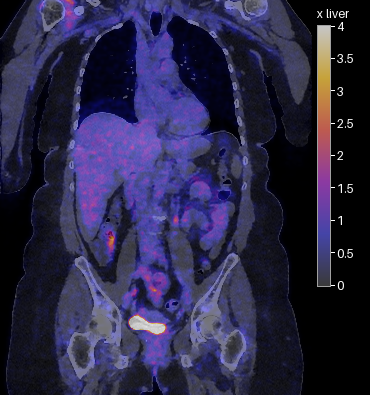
FDG PET/CT, coronal view; fused image.
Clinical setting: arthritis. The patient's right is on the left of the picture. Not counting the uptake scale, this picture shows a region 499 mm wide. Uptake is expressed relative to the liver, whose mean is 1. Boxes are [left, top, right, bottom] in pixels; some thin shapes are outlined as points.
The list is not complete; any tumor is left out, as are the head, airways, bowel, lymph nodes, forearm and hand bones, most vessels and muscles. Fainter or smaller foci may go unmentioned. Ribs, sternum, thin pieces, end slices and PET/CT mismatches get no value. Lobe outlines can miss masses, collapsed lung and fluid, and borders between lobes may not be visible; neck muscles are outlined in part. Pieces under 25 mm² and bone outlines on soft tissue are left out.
The plane lies in the middle of the trunk.
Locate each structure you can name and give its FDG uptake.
The left adrenal gland is at [175, 175, 181, 181]. The urinary bladder is at [132, 321, 153, 330] and [160, 327, 167, 329], peak over 4 x liver, where the scale ends. Liver, [74, 112, 160, 241], here 1.0 times the whole liver's mean. The left lower lobe is at [203, 95, 239, 140], mean uptake 0.1 times the liver's. Right lower lobe: [79, 106, 135, 121]. Right middle lobe, [79, 81, 132, 111], mean uptake 0.3 times the liver's. Left upper lobe [168, 16, 232, 106]: mean uptake 0.2 times the liver's. The right upper lobe is at [80, 21, 134, 94], mean uptake 0.2 times the liver's. The pancreas is at [178, 160, 199, 178], mean uptake 0.6 times the liver's. The spleen is at [231, 154, 242, 178]. The stomach is at [166, 135, 210, 159], mean uptake 0.7 times the liver's. The right thyroid lobe is at [145, 0, 150, 9]. The myocardium is at outline 182,95 196,97 203,104 208,114 205,128 195,134 181,135 169,130 168,121 176,129 183,131 196,129 202,124 202,112 199,107 193,101 178,99, mean uptake 0.7 times the liver's. The left atrium is at [165, 100, 175, 116]. Right atrium [133, 91, 161, 125]: mean uptake 0.8 times the liver's. Left ventricle [169, 100, 201, 130]: mean uptake 0.8 times the liver's. Aorta [154, 164, 168, 199] and [145, 81, 167, 103] and [152, 40, 172, 58]: mean uptake 0.9 times the liver's. Left common iliac artery: [157, 246, 166, 266]. Left iliac artery: [182, 291, 185, 296]. The right iliac artery is at outline 149,256 152,256 150,263 142,271 138,278 134,278 136,269 144,261 148,260 and [126, 290, 130, 296]. The left external iliac vein is at [182, 297, 189, 310]. The left common iliac vein is at [151, 247, 156, 258]. The right common iliac vein is at [140, 249, 149, 261]. The right iliac vein is at [122, 296, 129, 308]. Inferior vena cava, [133, 161, 153, 245] and [138, 121, 156, 138], mean uptake 0.8 times the liver's. Pulmonary artery, [154, 60, 174, 79], mean uptake 0.9 times the liver's. Left gluteus medius, [229, 264, 251, 326], mean uptake 0.3 times the liver's. The right gluteus medius is at [57, 271, 79, 335], mean uptake 0.2 times the liver's. The left gluteus minimus is at [218, 277, 231, 326], mean uptake 0.3 times the liver's. The right gluteus minimus is at [75, 271, 91, 329], mean uptake 0.3 times the liver's. Left iliopsoas outline 172,224 177,226 189,246 194,283 196,285 215,271 216,267 223,261 217,278 196,300 190,300 186,296 175,274 171,258 171,242 169,241 171,239: mean uptake 0.3 times the liver's. Right iliopsoas outline 130,234 134,239 133,274 126,293 116,304 97,284 91,269 92,267 101,279 114,282 122,245: mean uptake 0.2 times the liver's. Left ilium and acetabulum outline 230,252 237,254 237,260 224,276 217,296 216,304 220,311 220,316 217,319 208,318 196,322 196,328 203,332 206,339 194,344 190,336 191,314 194,305 218,278 224,266 225,257: mean uptake 0.4 times the liver's. The left ischium is at [180, 354, 191, 365], mean uptake 0.3 times the liver's. The right ilium and acetabulum are at outline 80,255 85,257 93,279 104,291 104,294 114,302 120,314 120,339 117,346 114,341 113,343 107,343 107,337 115,330 114,327 101,316 93,316 91,313 93,296 86,277 75,264 75,257, mean uptake 0.4 times the liver's. Right ischium [114, 354, 127, 368]: mean uptake 0.5 times the liver's. The right clavicle is at [87, 0, 98, 5]. Left femur, [200, 315, 245, 370], mean uptake 0.2 times the liver's. Right femur [67, 315, 111, 376]: mean uptake 0.2 times the liver's. Left humerus [244, 0, 267, 15]: mean uptake 0.2 times the liver's. Right humerus [39, 0, 64, 29]: mean uptake 0.2 times the liver's. Left scapula, [224, 0, 249, 19], mean uptake 0.4 times the liver's. Right scapula: [74, 4, 82, 13]. The vertebra is at [154, 216, 164, 219]. The right ribs are at [110, 24, 121, 30] and [94, 35, 100, 41] and [84, 54, 89, 60] and [80, 69, 83, 75] and [77, 87, 79, 94] and [76, 102, 79, 109] and [74, 121, 76, 129] and [69, 140, 73, 148] and [69, 161, 72, 169] and [69, 182, 73, 190]. Left ribs: [188, 20, 198, 25] and [209, 31, 215, 38] and [222, 49, 227, 54] and [228, 65, 231, 71] and [232, 82, 235, 90] and [235, 99, 237, 106] and [236, 117, 241, 125] and [240, 136, 243, 144] and [244, 156, 246, 164] and [242, 182, 246, 189].
On PET there is increased uptake at [128, 315, 165, 334], in or next to the urinary bladder (peak over 4 x liver, where the scale ends). The bladder's uptake reaches beyond its CT outline.
Focal uptake in or next to an arm or hand, at [63, 0, 73, 5]: peak uptake 2.4 times the liver's mean. Focal uptake in or next to an arm or hand, at [65, 6, 75, 18]: peak uptake 2.0 times the liver's mean. There is a focus of increased uptake at the level of the lower neck or upper chest, 14 cm right of the midline (peak uptake 1.7 times the liver's mean), at [66, 21, 71, 28].
There is also increased uptake at [108, 236, 114, 248] (peak uptake 3.2 times the liver's mean), outside the named organs.